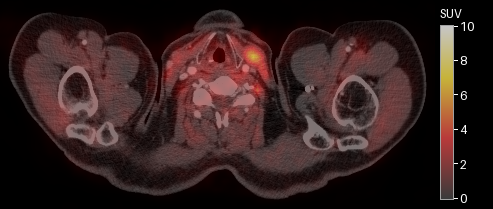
18F-FDG PET/CT, axial view; fused image.
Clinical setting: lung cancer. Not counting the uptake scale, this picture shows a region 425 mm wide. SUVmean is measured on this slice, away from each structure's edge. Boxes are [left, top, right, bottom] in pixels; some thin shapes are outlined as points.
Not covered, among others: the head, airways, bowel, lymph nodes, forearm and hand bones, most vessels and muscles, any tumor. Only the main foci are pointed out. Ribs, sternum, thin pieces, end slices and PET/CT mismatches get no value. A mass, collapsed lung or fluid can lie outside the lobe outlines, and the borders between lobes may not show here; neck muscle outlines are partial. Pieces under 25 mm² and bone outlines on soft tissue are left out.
Level of the middle cervical spine.
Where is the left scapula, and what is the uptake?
At [336, 131, 367, 150]; SUVmean 0.4.
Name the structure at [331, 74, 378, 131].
Left humerus, SUVmean 0.4.
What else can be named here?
Cervical vertebrae (parts of two levels): [208, 76, 235, 95] and [193, 79, 204, 87] and [244, 83, 254, 89] and [195, 90, 211, 99] and [244, 94, 252, 98] and [193, 96, 211, 104] and [235, 97, 254, 105] and [216, 113, 227, 127]; SUVmean 1.6
Right scapula: [66, 118, 96, 143]; SUVmean 0.7
Left clavicle: [303, 117, 333, 149]; SUVmean 0.4
Right clavicle: [96, 123, 118, 144]; SUVmean 0.5
Right humerus: [58, 65, 97, 117]; SUVmean 0.7
There is a focus of increased uptake in the middle of the neck, left of the midline, in front of the spine (peak SUV 6.8 in this picture), at [242, 46, 267, 78]. A focus of increased uptake lies in the middle of the neck, left of the midline, next to the spine, at [253, 83, 261, 94]; peak SUV 4.5 in this picture. Focal uptake in the middle of the neck, left of the midline, next to the spine, at [231, 69, 246, 81]: peak SUV 3.1 in this picture. At the edge of a vertebra, degenerative change or muscle can take up FDG; infection, inflammation or a tumor can look the same.